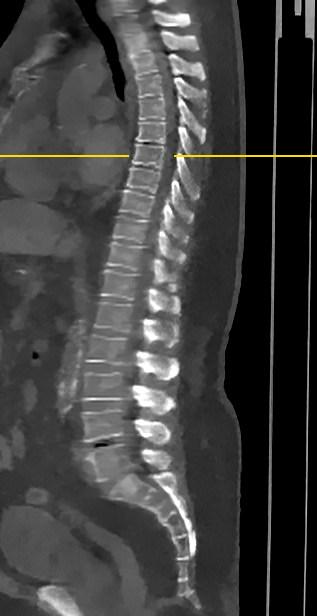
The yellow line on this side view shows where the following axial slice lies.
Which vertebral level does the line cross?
The line runs through the body of T7.
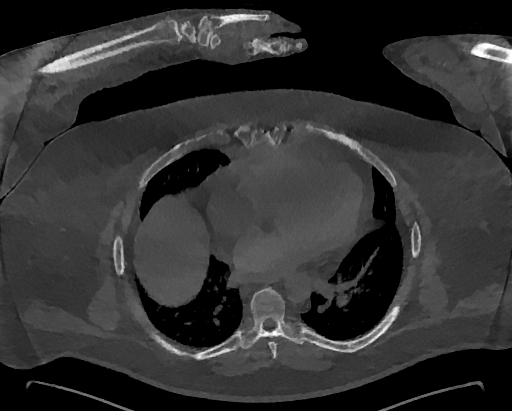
Transverse CT slice, bone window.
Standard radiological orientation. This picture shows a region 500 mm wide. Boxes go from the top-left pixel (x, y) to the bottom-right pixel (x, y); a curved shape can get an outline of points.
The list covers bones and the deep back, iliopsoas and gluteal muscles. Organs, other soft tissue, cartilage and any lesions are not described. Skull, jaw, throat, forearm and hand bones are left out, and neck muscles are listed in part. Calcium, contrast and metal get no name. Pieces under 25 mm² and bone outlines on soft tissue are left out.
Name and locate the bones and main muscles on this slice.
Anatomy:
- Part of T6: (269, 342) to (277, 358)
- T7 vertebra: (239, 288) to (303, 348)
- Left 5th rib: outline (334, 134) (345, 135) (376, 155) (393, 175) (394, 185) (373, 163) (350, 146) (334, 139)
- Left 6th rib: (412, 221) to (420, 256)
- Left 7th rib: outline (398, 304) (399, 311) (387, 330) (354, 351) (320, 347) (306, 340) (299, 330) (303, 327) (332, 341) (357, 340) (373, 331)
- Right 5th rib: outline (183, 141) (187, 143) (177, 149) (180, 156) (164, 165) (140, 186) (147, 169)
- Right 6th rib: (114, 235) to (123, 274)
- Right 7th rib: outline (240, 330) (244, 333) (234, 350) (203, 359) (171, 353) (152, 337) (152, 334) (157, 335) (180, 351) (194, 354) (223, 343)
- Left deep back muscles: (278, 340) to (319, 363)
- Right deep back muscles: (226, 341) to (268, 363)